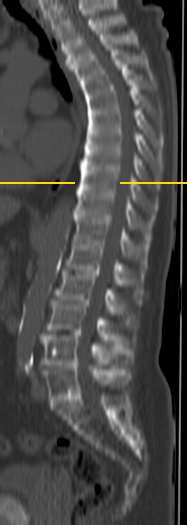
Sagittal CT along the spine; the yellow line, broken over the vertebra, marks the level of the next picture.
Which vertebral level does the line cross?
The line crosses the T10 vertebral body.
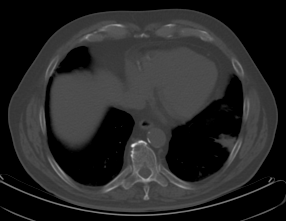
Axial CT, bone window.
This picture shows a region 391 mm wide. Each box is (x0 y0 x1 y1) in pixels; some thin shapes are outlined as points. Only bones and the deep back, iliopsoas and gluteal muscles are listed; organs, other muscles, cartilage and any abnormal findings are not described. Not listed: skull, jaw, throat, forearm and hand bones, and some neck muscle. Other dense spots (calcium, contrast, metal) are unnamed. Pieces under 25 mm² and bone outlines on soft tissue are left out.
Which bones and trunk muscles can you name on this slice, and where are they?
[{"structure": "part of T9", "location": "(144 185 148 196)"}, {"structure": "T10 vertebra", "location": "(122 141 167 188)"}, {"structure": "left 7th rib", "location": "(232 59 243 76)"}, {"structure": "left 8th rib", "location": "(243 99 248 120)"}, {"structure": "left 9th rib", "location": "(227 141 240 166)"}, {"structure": "left 10th rib", "location": "outline 159,165 176,178 188,184 191,188 183,188 170,181 159,170"}, {"structure": "right 7th rib", "location": "(45 58 57 79)"}, {"structure": "right 8th rib", "location": "(40 109 45 133)"}, {"structure": "right 9th rib", "location": "outline 49,159 54,161 61,171 78,189 67,183 56,172"}, {"structure": "right 10th rib", "location": "outline 129,166 131,167 131,170 120,184 108,191 102,191 106,185"}, {"structure": "left deep back muscles", "location": "(150 185 181 198)"}, {"structure": "right deep back muscles", "location": "(112 186 142 199)"}]